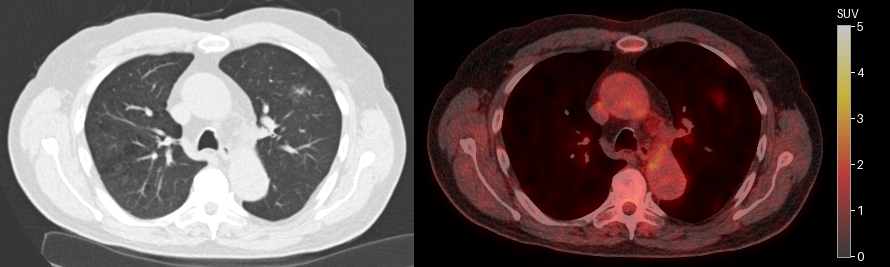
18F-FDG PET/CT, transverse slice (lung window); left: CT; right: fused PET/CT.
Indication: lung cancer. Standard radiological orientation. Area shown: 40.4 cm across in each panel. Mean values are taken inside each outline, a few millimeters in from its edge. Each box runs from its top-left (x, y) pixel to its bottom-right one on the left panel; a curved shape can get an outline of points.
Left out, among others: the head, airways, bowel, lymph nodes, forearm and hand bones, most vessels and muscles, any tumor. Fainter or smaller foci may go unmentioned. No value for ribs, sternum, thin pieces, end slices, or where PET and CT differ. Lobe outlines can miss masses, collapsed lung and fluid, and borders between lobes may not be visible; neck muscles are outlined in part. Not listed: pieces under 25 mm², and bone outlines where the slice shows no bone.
Thoracic level.
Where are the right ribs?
At (87, 66) to (112, 93) and (75, 110) to (83, 131) and (80, 149) to (90, 174) and outline (99, 190) (124, 214) (137, 221) (155, 221) (175, 212) (190, 199) (192, 192) (195, 202) (168, 223) (125, 223) (107, 208).
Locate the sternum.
At (198, 36) to (228, 51).
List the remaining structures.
Left lower lobe: (243, 168) to (319, 221); SUVmean 0.4
Left scapula: outline (366, 152) (372, 153) (374, 159) (359, 171) (351, 194) (332, 210) (316, 219) (315, 216) (319, 211) (331, 207) (349, 193) (354, 184) (360, 158)
Left upper lobe: (218, 44) to (340, 181); SUVmean 0.4
Right deep back muscles: (171, 222) to (208, 240); SUVmean 1.0
Right upper lobe: (84, 53) to (206, 218); SUVmean 0.4
Right lower lobe: (167, 191) to (188, 213)
Aorta: (183, 73) to (231, 118) and (227, 148) to (268, 200); SUVmean 1.6
Right scapula: outline (50, 138) (56, 141) (58, 164) (64, 177) (78, 195) (101, 214) (100, 219) (97, 219) (93, 211) (76, 196) (61, 177) (55, 158) (42, 143) (43, 140)
Vertebrae (parts of two levels): (198, 170) to (226, 184) and outline (198, 176) (207, 185) (225, 184) (225, 209) (242, 217) (245, 221) (242, 227) (223, 220) (217, 223) (195, 220) (183, 226) (175, 224) (178, 217) (197, 207) and (209, 224) to (217, 238); SUVmean 1.4
Left ribs: (289, 47) to (316, 67) and (336, 91) to (348, 114) and (339, 136) to (347, 159) and (317, 173) to (336, 205) and (228, 193) to (244, 214)
Left deep back muscles: (218, 224) to (251, 241); SUVmean 1.0